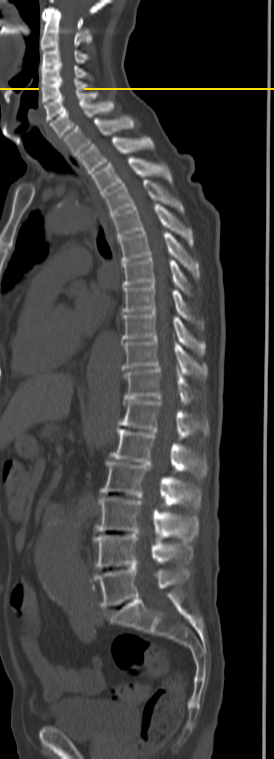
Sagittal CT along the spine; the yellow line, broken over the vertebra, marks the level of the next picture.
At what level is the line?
Level: C5.
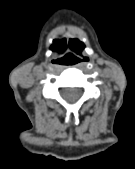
Transverse CT slice, soft-tissue window.
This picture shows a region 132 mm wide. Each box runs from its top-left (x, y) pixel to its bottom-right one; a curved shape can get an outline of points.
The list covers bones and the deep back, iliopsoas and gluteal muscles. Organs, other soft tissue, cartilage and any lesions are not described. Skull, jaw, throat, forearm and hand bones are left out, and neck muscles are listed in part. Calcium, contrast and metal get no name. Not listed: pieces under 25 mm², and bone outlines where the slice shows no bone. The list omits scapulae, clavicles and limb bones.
| Structure | Location |
|---|---|
| C5 vertebra | outline (66, 69) (78, 69) (85, 75) (96, 72) (95, 76) (85, 78) (91, 85) (94, 81) (101, 81) (95, 85) (98, 96) (83, 100) (76, 111) (78, 124) (72, 111) (65, 120) (66, 108) (55, 97) (43, 96) (46, 85) (42, 80) (46, 79) (46, 74) (58, 77) |